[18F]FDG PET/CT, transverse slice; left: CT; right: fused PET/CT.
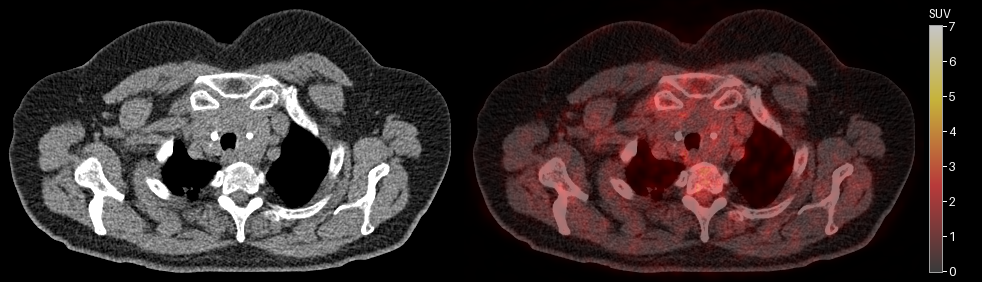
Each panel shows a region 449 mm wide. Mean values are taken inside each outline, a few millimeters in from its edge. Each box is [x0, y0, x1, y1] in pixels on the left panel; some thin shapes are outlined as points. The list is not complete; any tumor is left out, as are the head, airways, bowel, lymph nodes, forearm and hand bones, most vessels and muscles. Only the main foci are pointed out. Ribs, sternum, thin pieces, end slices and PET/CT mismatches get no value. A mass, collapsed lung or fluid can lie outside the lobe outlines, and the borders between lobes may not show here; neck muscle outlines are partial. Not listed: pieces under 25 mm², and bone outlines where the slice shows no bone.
Level of the thoracic inlet.
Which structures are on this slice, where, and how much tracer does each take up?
| Structure | Location | Uptake |
|---|---|---|
| left upper lobe | [269, 125, 326, 206] | SUVmean 0.7 |
| right upper lobe | [164, 144, 217, 198] | SUVmean 0.8 |
| left thyroid lobe | [224, 116, 247, 132] | - |
| right thyroid lobe | [216, 119, 223, 133] and [209, 144, 219, 151] | - |
| left deep back muscles | [247, 213, 279, 240] | SUVmean 1.0 |
| right deep back muscles | [198, 210, 234, 240] | SUVmean 0.7 |
| left clavicle | [250, 89, 278, 109] | SUVmean 1.5 |
| right clavicle | [189, 89, 218, 110] | SUVmean 1.8 |
| left scapula | outline 381,163 388,166 388,172 375,185 368,217 372,230 365,234 361,231 364,220 361,208 343,207 341,213 332,215 331,212 348,199 355,201 360,198 366,190 370,170 | SUVmean 1.0 |
| right scapula | [75, 158, 123, 234] | SUVmean 1.2 |
| sternum | [197, 73, 267, 98] | - |
| vertebrae (parts of three levels) | [224, 162, 248, 170] and [223, 168, 257, 193] and outline 221,196 228,197 240,208 246,207 249,202 262,202 246,216 242,241 237,238 238,228 234,216 218,201 and [264, 210, 277, 220] | SUVmean 2.1 |
| right ribs | [159, 143, 171, 163] and [213, 173, 222, 185] and [147, 179, 171, 197] | - |
| left ribs | outline 293,95 295,95 294,103 301,111 303,118 313,125 314,135 308,128 301,128 287,109 287,102 and [328, 148, 343, 175] and [259, 172, 264, 182] and outline 325,197 328,198 319,209 303,216 285,216 270,206 272,204 284,211 303,210 317,206 | - |